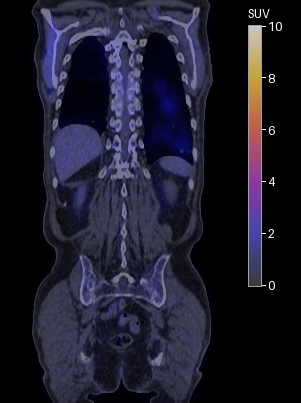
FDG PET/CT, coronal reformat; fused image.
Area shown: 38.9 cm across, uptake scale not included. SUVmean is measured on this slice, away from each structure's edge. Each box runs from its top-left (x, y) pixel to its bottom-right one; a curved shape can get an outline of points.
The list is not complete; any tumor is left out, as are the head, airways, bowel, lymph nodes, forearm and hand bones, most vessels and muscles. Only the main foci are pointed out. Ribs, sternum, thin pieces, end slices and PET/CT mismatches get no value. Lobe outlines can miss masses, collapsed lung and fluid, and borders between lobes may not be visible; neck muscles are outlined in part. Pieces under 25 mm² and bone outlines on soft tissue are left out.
The plane lies in the back part of the trunk.
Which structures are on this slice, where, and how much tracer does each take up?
| Structure | Location | Uptake |
|---|---|---|
| left kidney | (163, 180) to (177, 201) | - |
| right kidney | (74, 182) to (86, 209) | - |
| liver | (55, 126) to (101, 181) | SUVmean 1.1 |
| left lower lobe | (141, 34) to (190, 162) and (182, 154) to (190, 160) | SUVmean 0.6, below the liver |
| right lower lobe | (59, 67) to (108, 134) | SUVmean 0.2, well below the liver |
| right upper lobe | (71, 37) to (106, 76) | SUVmean 0.4, well below the liver |
| spleen | (159, 156) to (192, 175) | SUVmean 1.0, similar to the liver |
| left deep back muscles | (127, 178) to (158, 269) and (125, 9) to (142, 36) | SUVmean 0.5 |
| right deep back muscles | (87, 182) to (120, 273) and (101, 11) to (119, 35) | SUVmean 0.4 |
| left gluteus maximus | (158, 287) to (204, 396) | SUVmean 0.5 |
| right gluteus maximus | (39, 279) to (89, 396) | SUVmean 0.5 |
| left gluteus medius | (165, 262) to (178, 303) | SUVmean 0.5 |
| right gluteus medius | (69, 261) to (81, 290) | SUVmean 0.5 |
| left ilium | (151, 255) to (169, 306) | SUVmean 0.9 |
| left ischium | (151, 352) to (162, 365) | - |
| right ilium | (79, 255) to (94, 305) | SUVmean 1.0 |
| right ischium | (80, 352) to (89, 363) | - |
| sacrum | (92, 272) to (150, 301) | SUVmean 0.7 |
| left scapula | outline (197, 7) (197, 14) (186, 30) (194, 56) (195, 83) (194, 87) (192, 87) (190, 82) (193, 78) (194, 67) (185, 30) (179, 23) (166, 20) (165, 17) (178, 22) (188, 22) (192, 16) (193, 9) | - |
| right scapula | outline (42, 9) (48, 9) (50, 21) (57, 30) (62, 30) (68, 24) (77, 22) (77, 25) (68, 27) (63, 31) (56, 41) (53, 64) (53, 72) (57, 79) (55, 87) (52, 80) (52, 64) (56, 32) (42, 14) | - |
| vertebrae (parts of 16 levels) | (118, 7) to (122, 14) and (120, 19) to (124, 27) and (137, 24) to (141, 31) and (104, 28) to (110, 35) and (111, 30) to (132, 42) and (127, 41) to (136, 50) and (112, 43) to (120, 53) and (115, 56) to (120, 70) and (129, 56) to (134, 68) and (114, 71) to (122, 87) and (127, 73) to (134, 87) and (114, 88) to (135, 102) and (114, 105) to (122, 117) and (127, 105) to (134, 115) and (115, 120) to (120, 132) and (129, 120) to (134, 130) and (112, 135) to (120, 149) and (128, 135) to (136, 155) and (109, 154) to (132, 177) and (130, 156) to (138, 166) and (111, 174) to (113, 179) and (121, 184) to (126, 196) and (121, 202) to (125, 218) and (121, 223) to (125, 237) and (121, 242) to (124, 254) and (121, 257) to (125, 267) | SUVmean 1.0 |
| right ribs | outline (93, 28) (102, 28) (101, 35) (79, 36) (69, 44) (71, 37) (75, 36) (76, 34) (84, 34) and (105, 43) to (110, 50) and (63, 54) to (69, 65) and (109, 54) to (113, 63) and (111, 69) to (114, 80) and (60, 73) to (65, 80) and (111, 84) to (114, 93) and (57, 86) to (62, 95) and (56, 99) to (59, 110) and (111, 101) to (113, 108) and (110, 118) to (113, 126) and (52, 120) to (56, 130) and (106, 141) to (110, 149) and (50, 146) to (53, 156) and (99, 169) to (105, 177) and (53, 178) to (56, 186) | - |
| left ribs | (169, 36) to (177, 42) and (139, 39) to (146, 46) and (177, 52) to (183, 63) and (136, 54) to (141, 61) and (135, 69) to (139, 78) and (182, 73) to (186, 83) and (135, 82) to (138, 93) and (186, 96) to (190, 108) and (135, 99) to (139, 110) and (136, 116) to (140, 125) and (191, 120) to (195, 130) and (138, 141) to (142, 147) and (193, 148) to (196, 160) and (143, 169) to (149, 177) and (189, 180) to (192, 188) | - |